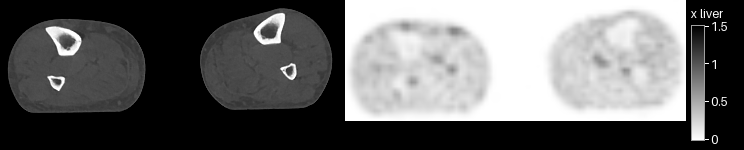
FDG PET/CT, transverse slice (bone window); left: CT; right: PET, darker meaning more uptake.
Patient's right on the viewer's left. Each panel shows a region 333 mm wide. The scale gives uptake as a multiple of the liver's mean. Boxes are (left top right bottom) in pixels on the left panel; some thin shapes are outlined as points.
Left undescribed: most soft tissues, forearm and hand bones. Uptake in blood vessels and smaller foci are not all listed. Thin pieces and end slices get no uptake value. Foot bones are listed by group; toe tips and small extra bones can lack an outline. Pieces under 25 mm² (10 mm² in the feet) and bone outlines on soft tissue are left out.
The slice passes through the lower legs.
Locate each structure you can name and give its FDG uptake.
Outlined structures:
Left fibula: (281 63 297 79)
Right fibula: (48 75 65 89)
Left tibia: (254 12 285 45); about 0.2 x liver
Right tibia: (46 26 82 56); about 0.1 x liver